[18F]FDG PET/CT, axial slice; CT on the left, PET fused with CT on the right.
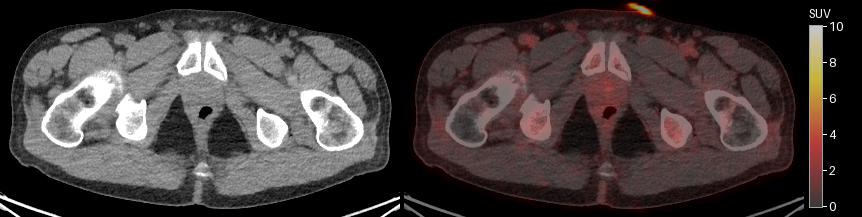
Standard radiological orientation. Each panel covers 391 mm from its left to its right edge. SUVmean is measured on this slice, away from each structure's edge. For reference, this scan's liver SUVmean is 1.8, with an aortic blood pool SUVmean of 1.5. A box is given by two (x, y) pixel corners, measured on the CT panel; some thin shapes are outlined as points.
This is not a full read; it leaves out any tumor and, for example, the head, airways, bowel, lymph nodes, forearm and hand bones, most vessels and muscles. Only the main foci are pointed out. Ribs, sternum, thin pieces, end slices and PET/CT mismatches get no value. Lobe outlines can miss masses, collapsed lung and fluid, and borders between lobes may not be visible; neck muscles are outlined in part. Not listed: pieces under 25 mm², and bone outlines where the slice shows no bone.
Pelvis.
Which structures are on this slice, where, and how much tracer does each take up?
Right femoral artery: (115, 34)-(124, 43). Right femoral vein: (125, 36)-(133, 43). Left gluteus maximus, (218, 149)-(348, 194), mean SUV 0.5. Right gluteus maximus, (37, 146)-(179, 187), mean SUV 0.5. Left iliopsoas muscle, (296, 54)-(328, 85), mean SUV 0.6. Right iliopsoas muscle, (72, 39)-(114, 68), mean SUV 0.6. Left ischium (257, 108)-(286, 147): mean SUV 1.5. Left body of the pubic bone (204, 41)-(226, 80): mean SUV 1.2. The right ischium is at (116, 98)-(146, 140), mean SUV 1.4. Right body of the pubic bone, (177, 40)-(200, 75), mean SUV 1.4. The coccyx or lowest sacrum is at (196, 165)-(208, 176). Left femur (299, 89)-(362, 150): mean SUV 0.5. Right femur, (41, 69)-(123, 146), mean SUV 0.4.
Further areas of uptake in the abdomen or pelvis: (224, 3)-(248, 14); peak above the display maximum of SUV 10.